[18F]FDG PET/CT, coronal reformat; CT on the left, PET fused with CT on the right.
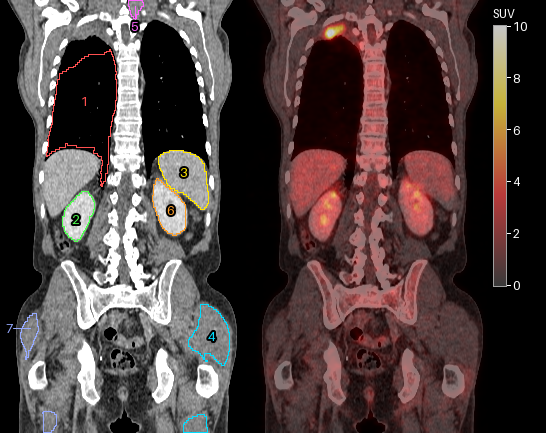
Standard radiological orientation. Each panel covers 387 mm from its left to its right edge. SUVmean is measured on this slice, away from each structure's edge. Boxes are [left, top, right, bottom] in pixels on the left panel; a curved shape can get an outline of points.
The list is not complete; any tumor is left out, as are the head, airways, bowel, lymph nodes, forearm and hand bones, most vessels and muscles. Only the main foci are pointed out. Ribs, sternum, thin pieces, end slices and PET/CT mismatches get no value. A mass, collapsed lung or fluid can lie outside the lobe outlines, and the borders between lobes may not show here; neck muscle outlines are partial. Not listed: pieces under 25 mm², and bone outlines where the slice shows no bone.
The plane lies in the back part of the trunk.
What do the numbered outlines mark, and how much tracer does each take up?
1: right lower lobe, SUVmean 0.5
2: right kidney, SUVmean 3.4
3: spleen, SUVmean 2.1
4: left gluteus maximus, SUVmean 0.6
5: left deep back muscles, SUVmean 0.9
6: left kidney, SUVmean 3.0
7: right gluteus maximus, SUVmean 0.5
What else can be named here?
Liver: [43, 148, 98, 216]; SUVmean 2.6
Left lower lobe: [141, 39, 207, 171]; SUVmean 0.5
Left upper lobe: [143, 21, 182, 42]; SUVmean 0.5
Right upper lobe: [59, 36, 108, 72]; SUVmean 0.6
Right deep back muscles: [100, 0, 118, 16]; SUVmean 0.9
Left gluteus medius: [172, 266, 197, 327] and [205, 354, 213, 361]; SUVmean 0.8
Right gluteus medius: [33, 266, 73, 348]; SUVmean 0.6
Right psoas: [87, 202, 105, 254]; SUVmean 0.9
Left ilium: [153, 259, 180, 323]; SUVmean 2.0
Left hip bone: [152, 349, 173, 402]; SUVmean 1.4
Right ilium: outline 62,261 72,262 77,275 87,289 89,312 94,321 85,329 78,325 78,300 69,277 60,265; SUVmean 1.5
Right hip bone: [78, 341, 98, 404]; SUVmean 1.4
Sacrum: [88, 279, 157, 320]; SUVmean 1.9
Left clavicle: [170, 0, 176, 1]
Right clavicle: [62, 0, 77, 10]; SUVmean 1.0
Left femur: [196, 364, 217, 396]; SUVmean 0.6
Right femur: [28, 360, 46, 389]; SUVmean 0.5
Right humerus: [35, 0, 47, 8]
Left scapula: outline 177,2 179,2 183,9 186,9 190,2 194,2 193,8 198,9 199,11 204,46 209,58 212,80 208,58 203,46 203,39 200,28 196,21 191,20 190,18 186,18 182,14 177,14 and [210, 82, 213, 98]; SUVmean 0.8
Right scapula: outline 48,6 56,9 59,13 62,13 65,9 69,9 70,18 68,23 64,23 63,25 59,25 58,27 54,27 45,39 41,56 41,80 39,82 39,95 41,96 43,104 40,104 40,99 38,96 38,77 40,72 40,54 45,38 46,21 45,17 42,14 42,11; SUVmean 0.9
Vertebrae (parts of 18 levels): [121, 0, 125, 3] and [120, 6, 127, 14] and [141, 11, 144, 14] and [101, 13, 135, 25] and [112, 26, 121, 44] and [129, 26, 136, 36] and [117, 45, 138, 61] and [118, 62, 138, 76] and [118, 77, 136, 89] and [117, 92, 138, 104] and [116, 105, 140, 119] and [114, 122, 140, 136] and [114, 137, 140, 153] and [113, 154, 140, 170] and [113, 172, 120, 185] and [132, 172, 138, 186] and [111, 193, 116, 203] and [132, 193, 140, 205] and [125, 208, 145, 237] and [109, 210, 116, 224] and [103, 227, 118, 246] and [123, 229, 136, 258] and [98, 247, 119, 267] and [125, 247, 138, 271] and [93, 264, 116, 284] and [130, 264, 150, 280]; SUVmean 2.3
Right ribs: [78, 15, 96, 25] and [107, 28, 112, 35] and [59, 39, 66, 50] and [114, 43, 116, 50] and [53, 56, 58, 65] and [51, 69, 55, 78] and [49, 81, 54, 91] and [48, 97, 53, 106] and [46, 116, 50, 126] and [43, 142, 46, 153] and [39, 171, 42, 183] and [108, 174, 111, 183] and [41, 204, 42, 216]
Left ribs: [158, 13, 168, 18] and [138, 22, 144, 29] and [180, 32, 188, 42] and [135, 39, 139, 48] and [190, 47, 196, 57] and [195, 64, 199, 70] and [198, 77, 202, 85] and [200, 94, 204, 104] and [202, 114, 207, 126] and [205, 142, 209, 155] and [209, 176, 213, 188] and [140, 176, 144, 185] and [207, 214, 209, 224]
On PET there is increased uptake at [159, 184, 167, 186] and [166, 186, 175, 211], in or next to the left kidney (brightest of these: peak SUV 5.6 in this picture). On PET there is increased uptake at [73, 214, 81, 224] and [77, 189, 90, 209], in or next to the right kidney (brightest of these: peak SUV 6.1 in this picture).
Focal uptake in the chest, right of the midline, next to the right upper lobe and a right rib, at [78, 24, 98, 38]: peak above SUV 10, the top of the scale.